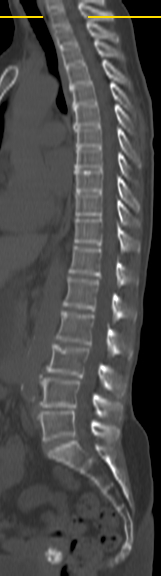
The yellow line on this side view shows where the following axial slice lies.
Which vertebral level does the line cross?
The slice is at T1.
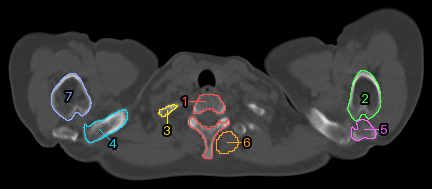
CT, axial slice, bone window.
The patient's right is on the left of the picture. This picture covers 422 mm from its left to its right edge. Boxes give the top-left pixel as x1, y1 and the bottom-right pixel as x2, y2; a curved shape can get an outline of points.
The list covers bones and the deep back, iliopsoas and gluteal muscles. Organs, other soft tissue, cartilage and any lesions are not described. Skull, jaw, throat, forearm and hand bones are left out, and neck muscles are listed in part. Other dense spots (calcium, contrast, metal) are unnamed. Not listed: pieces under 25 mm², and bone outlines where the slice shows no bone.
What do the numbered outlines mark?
1: T1 vertebra
2: left humerus
3: right 1st rib
4: right clavicle
5: left scapula
6: left deep back muscles
7: right humerus
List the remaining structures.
Part of T2: x1=233 y1=123 x2=245 y2=133
Left 1st rib: x1=248 y1=103 x2=263 y2=114
Left 2nd rib: x1=246 y1=123 x2=256 y2=128
Left clavicle: x1=307 y1=108 x2=350 y2=143
Right scapula: x1=53 y1=124 x2=77 y2=140
Right deep back muscles: x1=176 y1=129 x2=201 y2=150